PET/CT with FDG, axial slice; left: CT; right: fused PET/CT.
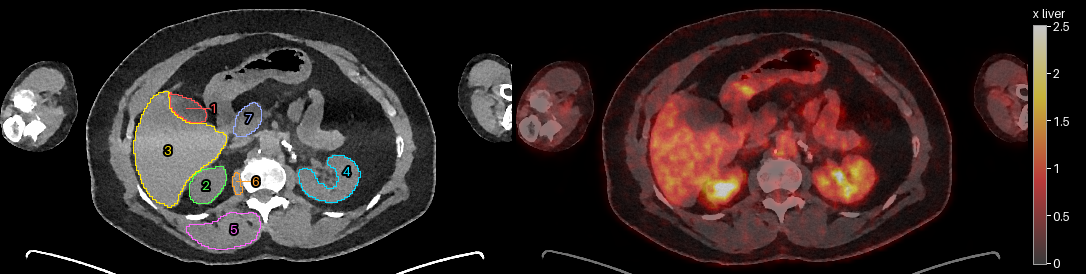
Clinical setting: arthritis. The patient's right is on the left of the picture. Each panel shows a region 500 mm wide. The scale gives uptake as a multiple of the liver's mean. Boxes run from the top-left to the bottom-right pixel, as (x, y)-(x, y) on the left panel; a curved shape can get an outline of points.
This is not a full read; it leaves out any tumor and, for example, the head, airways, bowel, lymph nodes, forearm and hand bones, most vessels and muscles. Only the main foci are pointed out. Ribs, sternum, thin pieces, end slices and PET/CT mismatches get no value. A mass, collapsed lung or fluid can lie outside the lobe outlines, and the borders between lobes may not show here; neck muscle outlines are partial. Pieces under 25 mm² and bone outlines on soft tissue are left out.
Abdomen.
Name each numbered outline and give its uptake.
1: gallbladder, mean uptake 0.2 times the liver's
2: right kidney, mean uptake 1.9 times the liver's
3: liver, here 1.0 times the whole liver's mean
4: left kidney, mean uptake 1.2 times the liver's
5: right deep back muscles, mean uptake 0.2 times the liver's
6: right psoas
7: pancreas, mean uptake 0.6 times the liver's
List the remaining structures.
Stomach: (206, 46)-(311, 101); mean uptake 0.5 times the liver's
Aorta: (259, 134)-(278, 153); mean uptake 1.0 times the liver's
Inferior vena cava: (233, 137)-(248, 147)
Left deep back muscles: (271, 207)-(337, 245); mean uptake 0.2 times the liver's
Left psoas: (286, 172)-(293, 191)
Right humerus: (24, 120)-(43, 137)
Vertebra: (241, 158)-(285, 192) and outline (275, 195) (294, 203) (285, 208) (280, 205) (274, 206) (268, 210) (267, 219) (264, 219) (256, 208) (243, 206) (244, 201) (251, 198) (263, 204) (268, 203); mean uptake 0.3 times the liver's
Right ribs: (138, 187)-(156, 208) and (187, 213)-(208, 219)
Left ribs: (397, 138)-(402, 157) and (366, 195)-(379, 209) and (324, 212)-(341, 217)
On PET there is increased uptake at (318, 171)-(327, 182) and (330, 186)-(334, 195), in or next to the left kidney (highest among them: peak over 2.5 x liver, where the scale ends). On PET there is increased uptake at (198, 182)-(219, 196), in or next to the right kidney (peak over 2.5 x liver, where the scale ends).